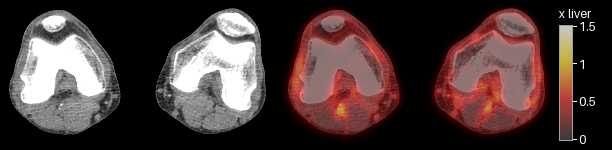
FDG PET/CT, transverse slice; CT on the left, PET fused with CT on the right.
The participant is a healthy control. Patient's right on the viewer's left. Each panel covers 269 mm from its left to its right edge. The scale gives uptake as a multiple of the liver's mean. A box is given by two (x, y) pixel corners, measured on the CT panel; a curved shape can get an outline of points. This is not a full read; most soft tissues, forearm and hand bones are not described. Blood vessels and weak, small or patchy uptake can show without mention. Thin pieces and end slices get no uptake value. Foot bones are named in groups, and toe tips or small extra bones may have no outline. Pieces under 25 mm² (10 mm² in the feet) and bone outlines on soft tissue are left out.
Knee region.
[{"structure": "left femur", "location": "(171, 31)-(256, 110)", "uptake": "mean uptake 0.1 times the liver's"}, {"structure": "right femur", "location": "(20, 35)-(105, 103)", "uptake": "mean uptake 0.1 times the liver's"}, {"structure": "left patella", "location": "(217, 12)-(254, 35)", "uptake": "mean uptake 0.1 times the liver's"}, {"structure": "right patella", "location": "(41, 15)-(65, 30)", "uptake": "mean uptake 0.1 times the liver's"}]